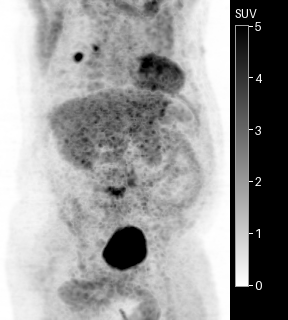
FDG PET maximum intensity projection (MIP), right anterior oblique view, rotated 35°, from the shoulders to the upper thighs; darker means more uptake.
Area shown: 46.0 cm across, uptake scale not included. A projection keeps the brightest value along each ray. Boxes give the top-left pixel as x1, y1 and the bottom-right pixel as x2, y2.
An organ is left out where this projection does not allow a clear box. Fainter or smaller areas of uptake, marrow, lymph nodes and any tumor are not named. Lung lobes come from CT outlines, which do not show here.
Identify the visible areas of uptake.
Visible uptake, head to foot:
- Heart: x1=101 y1=43 x2=187 y2=96; peak above SUV 5, the top of the scale
- Liver: x1=50 y1=88 x2=175 y2=165; projected value about SUV 2.7
- Left kidney: x1=124 y1=113 x2=167 y2=168; peak SUV 4.3 in this picture
- Right kidney: x1=61 y1=119 x2=103 y2=171; peak SUV 4.4 in this picture
- Urinary bladder: x1=100 y1=224 x2=148 y2=272; peak above SUV 5, the top of the scale
A focus of increased uptake lies in the chest, right of the midline, at x1=72 y1=52 x2=84 y2=62; peak above SUV 5, the top of the scale. There is a focus of increased uptake over the spine (peak above SUV 5, the top of the scale), at x1=110 y1=187 x2=123 y2=197. A focus of increased uptake lies in the chest, right of the midline, at x1=91 y1=44 x2=99 y2=51; peak above SUV 5, the top of the scale. A focus of increased uptake lies in the lower neck or upper chest, left of the midline, at x1=143 y1=0 x2=161 y2=14; peak SUV 4.6 in this picture. There is a focus of increased uptake in the lower neck or upper chest, right of the midline (peak SUV 3.4 in this picture), at x1=118 y1=4 x2=133 y2=12.